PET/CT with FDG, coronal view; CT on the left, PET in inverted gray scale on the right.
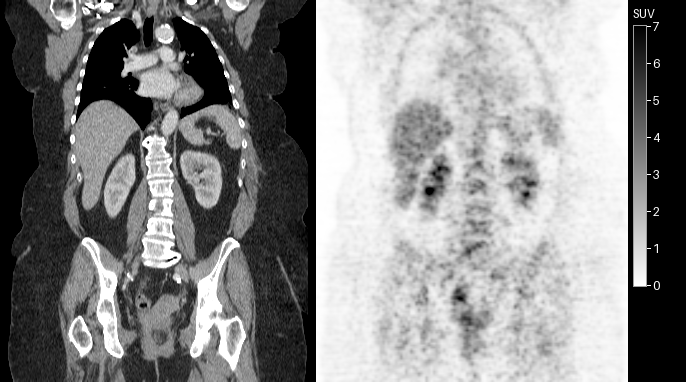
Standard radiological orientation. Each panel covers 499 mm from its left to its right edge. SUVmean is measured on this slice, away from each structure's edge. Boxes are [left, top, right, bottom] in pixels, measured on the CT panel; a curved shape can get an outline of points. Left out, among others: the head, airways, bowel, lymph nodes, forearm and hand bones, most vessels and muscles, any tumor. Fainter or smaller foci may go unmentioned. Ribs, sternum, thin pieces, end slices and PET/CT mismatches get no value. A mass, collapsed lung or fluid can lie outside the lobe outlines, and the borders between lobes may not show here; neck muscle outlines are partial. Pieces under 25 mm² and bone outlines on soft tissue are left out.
The plane lies in the middle of the trunk.
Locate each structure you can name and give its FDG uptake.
Structures:
- Left kidney: [179, 152, 221, 207]; SUVmean 3.1
- Right kidney: [104, 154, 135, 216]; SUVmean 4.2
- Liver: [75, 101, 138, 209]; SUVmean 3.0
- Left lower lobe: outline 205,92 206,94 217,92 218,94 229,95 231,102 208,104 181,117 181,110 199,103 204,98; SUVmean 0.7
- Right lower lobe: [77, 77, 151, 128]; SUVmean 0.9
- Right middle lobe: [84, 67, 121, 78]
- Left upper lobe: [173, 19, 229, 94]; SUVmean 0.7
- Right upper lobe: [86, 19, 138, 68]; SUVmean 0.7
- Pancreas: [206, 140, 209, 143]
- Spleen: [179, 105, 240, 149]; SUVmean 2.2
- Myocardium: [177, 77, 201, 102]; SUVmean 1.8
- Left atrium: [141, 67, 176, 96]; SUVmean 2.1
- Aorta: [160, 110, 177, 138] and [155, 26, 172, 40]; SUVmean 2.0
- Left iliac vein: [175, 262, 187, 280]
- Right iliac vein: [131, 257, 140, 269]
- Portal and splenic vein: [206, 129, 215, 134]
- Pulmonary artery: [126, 47, 173, 70]; SUVmean 2.0
- Left gluteus medius: [226, 249, 251, 312]; SUVmean 1.4
- Right gluteus medius: [61, 245, 91, 321]; SUVmean 1.3
- Left gluteus minimus: [216, 268, 232, 314]; SUVmean 1.0
- Right gluteus minimus: outline 94,275 96,275 98,281 98,297 95,308 91,314 82,315 94,293; SUVmean 1.4
- Left psoas: [172, 180, 193, 259]; SUVmean 1.2
- Left iliopsoas: [190, 247, 219, 280]; SUVmean 1.6
- Right psoas: [127, 174, 146, 250]; SUVmean 1.2
- Right iliopsoas: [100, 247, 121, 272]; SUVmean 1.8
- Left ilium, acetabulum and ischium: outline 226,238 232,238 239,243 239,246 235,246 229,251 217,275 215,297 221,305 221,310 214,310 208,315 212,320 210,327 206,331 208,336 201,343 199,355 191,357 190,343 195,338 197,298 199,297 197,283 211,272 216,265 222,243; SUVmean 2.1
- Right ilium, acetabulum and ischium: outline 82,238 93,240 102,265 114,273 116,282 112,292 112,302 114,303 117,340 123,350 121,357 115,357 105,347 103,326 96,315 96,307 100,295 99,273 89,251 82,244; SUVmean 2.0
- Sacrum: [144, 260, 170, 267]
- Left clavicle: [186, 0, 195, 5]
- Right clavicle: [104, 4, 109, 10]
- Left femur: [205, 309, 245, 370]; SUVmean 1.9
- Right femur: [68, 316, 91, 357]; SUVmean 1.5
- Left humerus: [226, 0, 248, 10]; SUVmean 1.2
- Right humerus: [50, 0, 75, 21]; SUVmean 1.2
- Right scapula: [61, 17, 75, 29] and [82, 7, 88, 12]
- Vertebrae (parts of 7 levels): [146, 137, 159, 141] and [146, 142, 168, 158] and [146, 159, 172, 177] and [148, 180, 172, 196] and [157, 198, 171, 214] and [149, 200, 156, 209] and [145, 217, 173, 237] and [141, 238, 175, 259]; SUVmean 3.0
- Right ribs: [110, 17, 119, 23] and [96, 28, 102, 33] and [89, 41, 93, 48] and [82, 54, 87, 63] and [80, 69, 83, 76] and [77, 84, 81, 89] and [75, 97, 79, 104] and [71, 116, 75, 124] and [70, 135, 73, 143] and [71, 155, 74, 164] and [77, 174, 79, 181]
- Left ribs: [182, 17, 193, 23] and [200, 28, 207, 33] and [211, 41, 217, 48] and [218, 56, 223, 63] and [224, 71, 228, 78] and [229, 86, 234, 93] and [232, 101, 238, 108] and [239, 118, 243, 128] and [243, 140, 246, 149] and [242, 161, 245, 168] and [238, 180, 242, 184]
Increased uptake in or close to the left kidney lies at [193, 159, 196, 164], [206, 178, 218, 186] and [206, 191, 212, 197]; highest among them: peak SUV 6.8 in this picture. On PET there is increased uptake at [108, 187, 120, 196], [115, 165, 131, 181] and [123, 185, 126, 186], in or next to the right kidney (brightest of these: peak above SUV 7, the top of the scale).
Further areas of uptake in the abdomen or pelvis: [138, 288, 148, 300] and [145, 316, 154, 325]; brightest of these: peak above SUV 7, the top of the scale.